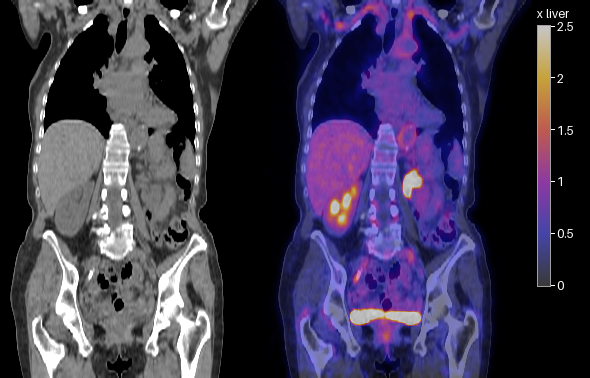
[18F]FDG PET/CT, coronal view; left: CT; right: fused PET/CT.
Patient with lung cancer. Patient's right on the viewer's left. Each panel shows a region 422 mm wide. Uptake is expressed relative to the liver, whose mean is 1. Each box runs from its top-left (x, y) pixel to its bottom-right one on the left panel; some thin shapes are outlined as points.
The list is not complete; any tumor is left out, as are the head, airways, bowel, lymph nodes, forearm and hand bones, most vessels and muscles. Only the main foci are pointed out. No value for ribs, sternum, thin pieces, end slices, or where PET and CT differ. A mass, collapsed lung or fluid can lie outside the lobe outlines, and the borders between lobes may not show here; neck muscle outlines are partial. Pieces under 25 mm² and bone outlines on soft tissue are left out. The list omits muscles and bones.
The plane lies in the middle of the trunk.
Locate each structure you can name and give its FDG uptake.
The urinary bladder is at (138, 316) to (145, 321). Left kidney at (142, 187) to (161, 205) and (137, 166) to (142, 168). Right kidney, (55, 184) to (92, 236), mean uptake 1.8 times the liver's. Liver (39, 122) to (101, 215): mean uptake on this slice 1.0 times the whole liver's mean. Left lower lobe (170, 97) to (194, 143) and (149, 128) to (151, 133): mean uptake 0.2 times the liver's. Right lower lobe, (44, 84) to (109, 136), mean uptake 0.3 times the liver's. Right middle lobe at (69, 84) to (101, 99). Left upper lobe, (144, 16) to (191, 105), mean uptake 0.2 times the liver's. The right upper lobe is at (53, 16) to (112, 83), mean uptake 0.2 times the liver's. Spleen (181, 147) to (193, 177): mean uptake 0.7 times the liver's. Stomach, (149, 134) to (164, 161), mean uptake 0.8 times the liver's. Myocardium at (143, 103) to (175, 127). The left atrium is at (110, 84) to (149, 115), mean uptake 0.8 times the liver's. Left ventricle: (145, 106) to (166, 124). The aorta is at (125, 37) to (148, 55) and (129, 128) to (147, 146), mean uptake 0.8 times the liver's. Left iliac vein at (127, 247) to (141, 258) and (148, 266) to (155, 280). The right iliac vein is at (90, 259) to (93, 261). Portal and splenic vein, (159, 166) to (175, 177), mean uptake 0.6 times the liver's. Pulmonary artery, (98, 62) to (146, 83), mean uptake 0.7 times the liver's.
Increased uptake in or close to the urinary bladder lies at (91, 309) to (152, 324); peak over 2.5 x liver, where the scale ends. On PET there is increased uptake at (135, 172) to (153, 196), in or next to the left kidney (peak over 2.5 x liver, where the scale ends). On PET there is increased uptake at (62, 200) to (71, 215), (70, 216) to (77, 221) and (75, 194) to (82, 208), in or next to the right kidney (highest among them: peak over 2.5 x liver, where the scale ends).
There is also increased uptake at (82, 309) to (93, 324) (peak over 2.5 x liver, where the scale ends).